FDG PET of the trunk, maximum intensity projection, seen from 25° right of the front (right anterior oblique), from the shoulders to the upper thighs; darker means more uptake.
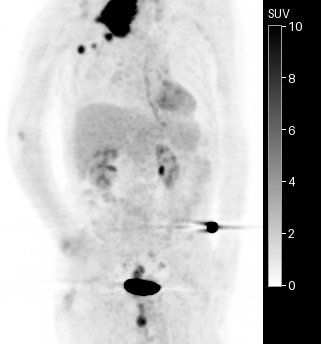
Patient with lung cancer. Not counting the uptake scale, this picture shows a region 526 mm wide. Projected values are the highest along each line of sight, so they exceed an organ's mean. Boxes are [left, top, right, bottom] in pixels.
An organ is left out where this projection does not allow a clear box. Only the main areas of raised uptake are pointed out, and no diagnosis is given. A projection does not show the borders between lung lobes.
Left thyroid lobe [150, 0, 165, 26]: projected value about SUV 2.2. Heart [129, 73, 199, 122]: peak SUV 5.8 in this picture. Liver [70, 102, 188, 182]: projected value about SUV 2.8. Spleen [155, 118, 204, 161]: projected value about SUV 2.6. The left kidney is at [149, 139, 182, 201], peak above SUV 10, the top of the scale. The right kidney is at [83, 142, 123, 201], peak SUV 7.0 in this picture. The urinary bladder is at [121, 265, 163, 299], peak above SUV 10, the top of the scale.
Increased uptake at the levels from the lower neck down to the chest, right of the midline covers [93, 0, 141, 42] (peak above SUV 10, the top of the scale). There is a focus of increased uptake in the chest, right of the midline (peak above SUV 10, the top of the scale), at [76, 44, 86, 54]. Focal uptake in the chest, right of the midline, at [90, 43, 98, 50]: peak SUV 6.0 in this picture.
Further increased uptake at [135, 302, 148, 327], [138, 265, 145, 274] and [132, 295, 139, 297] (brightest of these: peak above SUV 10, the top of the scale) lies outside the named organs, though on this projection it may overlap them. There is also increased uptake at [197, 220, 223, 233] on this projection (peak above SUV 10, the top of the scale).